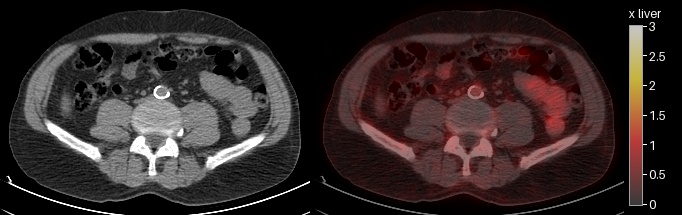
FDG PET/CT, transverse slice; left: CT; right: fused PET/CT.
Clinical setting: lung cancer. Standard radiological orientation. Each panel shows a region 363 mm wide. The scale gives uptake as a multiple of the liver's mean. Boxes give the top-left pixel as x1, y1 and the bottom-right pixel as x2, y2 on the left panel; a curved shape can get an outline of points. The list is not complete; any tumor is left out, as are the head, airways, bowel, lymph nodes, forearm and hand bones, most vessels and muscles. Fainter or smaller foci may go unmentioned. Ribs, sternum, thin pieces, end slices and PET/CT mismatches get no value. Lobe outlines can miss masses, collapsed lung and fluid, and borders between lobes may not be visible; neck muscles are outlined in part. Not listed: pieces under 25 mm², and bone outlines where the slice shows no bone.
Lower abdomen, at the iliac crests.
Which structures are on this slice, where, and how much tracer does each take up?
Liver: x1=61 y1=95 x2=70 y2=115. Aorta: x1=155 y1=87 x2=166 y2=95. Left deep back muscles x1=159 y1=157 x2=203 y2=187: mean uptake 0.3 times the liver's. Right deep back muscles, x1=101 y1=151 x2=146 y2=184, mean uptake 0.3 times the liver's. Left psoas x1=183 y1=103 x2=216 y2=144: mean uptake 0.2 times the liver's. Right psoas x1=93 y1=100 x2=130 y2=139: mean uptake 0.2 times the liver's. Left ilium at outline 262,134 263,138 257,144 242,153 212,168 207,167 209,157. Right ilium: outline 46,121 96,148 100,157 95,160 61,140 48,129. Vertebrae (parts of two levels) at x1=130 y1=136 x2=144 y2=150 and x1=166 y1=138 x2=178 y2=155 and outline 141,143 152,155 155,155 165,145 171,150 172,155 160,155 154,159 155,173 152,175 149,174 148,158 135,151.